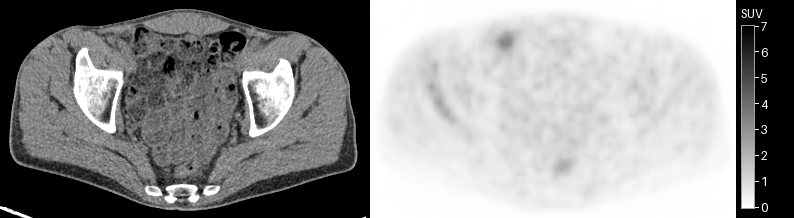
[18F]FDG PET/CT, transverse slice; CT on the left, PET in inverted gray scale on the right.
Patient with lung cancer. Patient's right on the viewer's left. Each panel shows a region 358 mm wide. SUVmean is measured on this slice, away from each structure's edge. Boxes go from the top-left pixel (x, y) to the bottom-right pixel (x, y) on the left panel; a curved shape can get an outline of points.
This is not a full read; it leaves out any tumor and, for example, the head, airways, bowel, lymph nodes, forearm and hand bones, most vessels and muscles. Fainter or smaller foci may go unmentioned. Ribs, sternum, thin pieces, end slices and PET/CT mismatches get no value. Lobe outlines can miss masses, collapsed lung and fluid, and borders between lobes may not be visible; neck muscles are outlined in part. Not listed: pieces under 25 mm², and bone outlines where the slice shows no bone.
Pelvis.
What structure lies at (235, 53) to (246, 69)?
Left external iliac or femoral vein.
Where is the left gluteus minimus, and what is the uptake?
Outline (308, 59) (314, 64) (313, 97) (293, 125) (277, 131) (297, 97) (301, 67); SUVmean 1.0.
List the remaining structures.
Left gluteus medius: (277, 62) to (342, 145); SUVmean 0.7
Right gluteus maximus: outline (24, 113) (47, 132) (99, 147) (125, 159) (139, 176) (142, 191) (134, 191) (116, 178) (86, 166) (29, 151) (21, 128); SUVmean 0.6
Sacrum: (164, 184) to (199, 202) and (146, 186) to (162, 195) and (203, 186) to (219, 194); SUVmean 0.5
Right external iliac vein: (126, 55) to (134, 72)
Right gluteus medius: (20, 52) to (66, 132); SUVmean 0.8
Right iliopsoas: (72, 32) to (123, 69); SUVmean 0.7
Right external iliac artery: (121, 47) to (128, 54)
Left external iliac or femoral artery: (244, 47) to (254, 57)
Right ilium and acetabulum: (74, 49) to (122, 132); SUVmean 1.0
Left gluteus maximus: outline (334, 132) (340, 133) (339, 146) (334, 157) (327, 162) (269, 175) (237, 191) (226, 188) (227, 178) (252, 159) (277, 150) (296, 149); SUVmean 0.6
Right gluteus minimus: (50, 52) to (86, 121); SUVmean 1.8
Left iliopsoas: (247, 36) to (302, 66); SUVmean 0.8
Left ilium and acetabulum: (243, 59) to (294, 135); SUVmean 1.0